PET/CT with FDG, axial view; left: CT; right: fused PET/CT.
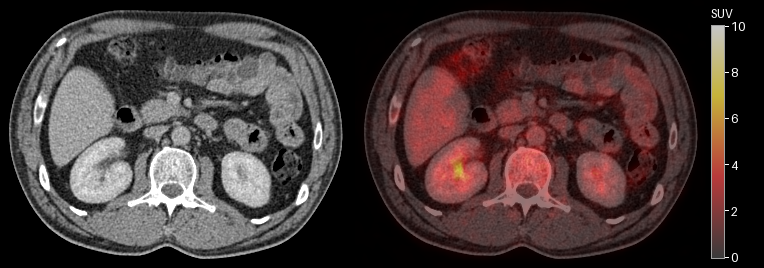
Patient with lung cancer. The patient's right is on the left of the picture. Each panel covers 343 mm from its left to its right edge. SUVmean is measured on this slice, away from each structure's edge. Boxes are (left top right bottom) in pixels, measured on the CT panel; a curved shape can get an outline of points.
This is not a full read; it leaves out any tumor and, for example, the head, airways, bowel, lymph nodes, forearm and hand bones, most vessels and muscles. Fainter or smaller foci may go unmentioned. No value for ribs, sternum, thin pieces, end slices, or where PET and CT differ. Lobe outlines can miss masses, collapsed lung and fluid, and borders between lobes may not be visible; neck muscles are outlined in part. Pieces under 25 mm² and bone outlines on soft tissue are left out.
Abdominal level.
Left kidney, (221 152 269 206), SUVmean about 2.0. Right kidney, (70 138 132 203), SUVmean about 2.7. The liver is at (48 67 114 166), SUVmean about 2.1. The pancreas is at (141 99 183 121), SUVmean about 1.9. Aorta (172 125 189 144): SUVmean about 2.0. Inferior vena cava: (144 125 164 138). Left deep back muscles, (175 210 246 244), SUVmean about 0.7. Right deep back muscles, (91 207 164 241), SUVmean about 0.8. Left psoas (198 158 212 195): SUVmean about 1.0. Right psoas: (135 156 146 189). Vertebra, (128 147 214 214), SUVmean about 3.0. Right ribs: (35 98 44 121) and (39 165 47 189) and (70 207 86 214). Left ribs: (313 122 321 147) and (296 184 308 203) and (252 216 268 223).
On PET there is increased uptake at (95 154 114 180), in or next to the right kidney (peak SUV 7.2 in this picture).